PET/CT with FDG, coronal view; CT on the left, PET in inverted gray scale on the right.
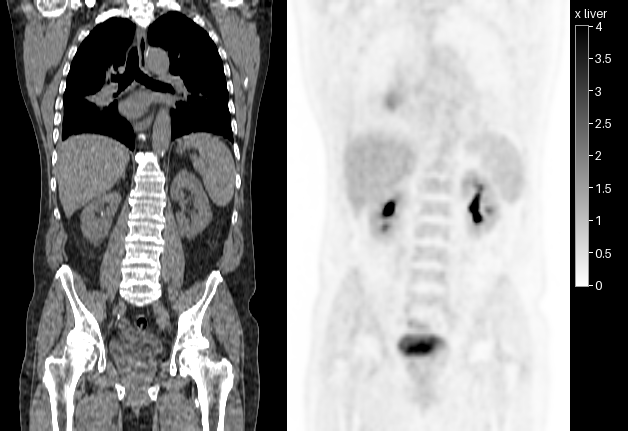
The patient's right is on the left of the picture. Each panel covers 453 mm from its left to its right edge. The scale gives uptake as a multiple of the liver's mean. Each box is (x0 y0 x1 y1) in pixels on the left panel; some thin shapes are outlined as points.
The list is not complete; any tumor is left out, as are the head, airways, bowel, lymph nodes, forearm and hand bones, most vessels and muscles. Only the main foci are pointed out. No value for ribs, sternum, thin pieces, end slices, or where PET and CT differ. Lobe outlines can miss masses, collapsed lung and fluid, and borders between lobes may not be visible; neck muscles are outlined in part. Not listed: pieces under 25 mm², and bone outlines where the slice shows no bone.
The plane lies in the middle of the trunk.
| Structure | Location | Uptake |
|---|---|---|
| right adrenal | (120 169 124 177) | - |
| bladder | (110 337 162 358) | peak above the display maximum of 4 x liver |
| left kidney | (170 169 212 236) | about 1.2 x liver |
| right kidney | (80 194 121 239) | about 1.3 x liver |
| liver | (56 134 129 218) | here 1.0 times the whole liver's mean |
| lower lobe of the left lung | (172 75 232 140) | about 0.3 x liver |
| lower lobe of the right lung | (62 100 133 149) | about 0.4 x liver |
| middle lobe of the right lung | (80 94 93 99) | - |
| upper lobe of the left lung | (147 12 223 80) | about 0.2 x liver |
| upper lobe of the right lung | (63 19 133 105) | about 0.3 x liver |
| spleen | (177 131 234 205) | about 0.8 x liver |
| stomach with its contents | (176 147 183 152) | - |
| left atrium | (122 94 147 118) | about 0.7 x liver |
| aorta | (152 109 170 155) and (147 47 168 74) | about 0.7 x liver |
| left iliac vein | (153 303 169 327) | - |
| right iliac vein | (114 303 122 314) | - |
| pulmonary artery | (160 72 182 86) and (109 87 115 93) | - |
| left gluteus medius | (211 284 239 355) | about 0.3 x liver |
| right gluteus medius | (36 281 62 361) | about 0.5 x liver |
| left gluteus minimus | (201 309 217 355) | about 0.5 x liver |
| right gluteus minimus | outline 65,297 67,297 73,309 74,324 72,330 67,334 61,349 51,355 65,327 | about 0.7 x liver |
| left iliopsoas muscle | outline 168,203 182,250 182,280 179,293 185,294 186,290 189,287 193,287 194,284 203,284 204,287 203,296 194,305 191,305 187,311 182,311 181,314 177,311 175,300 170,296 164,277 163,256 166,249 166,240 163,231 166,227 165,212 | about 0.3 x liver |
| right iliopsoas muscle | outline 123,203 127,203 127,214 123,240 124,252 119,265 119,277 116,281 116,286 113,287 112,293 106,300 102,318 100,321 96,321 94,315 79,299 76,293 75,281 76,278 80,278 87,290 101,289 100,272 106,247 | about 0.4 x liver |
| left iliac bone and acetabulum | outline 212,272 219,272 222,280 218,281 215,293 207,303 201,319 200,333 207,340 208,346 205,349 189,349 175,362 175,374 170,374 169,365 172,361 177,339 180,315 183,312 187,312 188,309 192,309 202,299 208,278 | about 0.4 x liver |
| left ischiopubic ramus | (148 384 158 399) | - |
| right iliac bone and acetabulum | outline 62,265 67,265 72,275 76,296 91,312 96,322 105,356 104,371 98,371 98,355 90,352 86,346 69,346 67,343 68,334 75,327 75,315 65,287 62,286 61,278 56,277 56,272 62,268 | about 0.5 x liver |
| right ischiopubic ramus | (115 384 124 399) | - |
| sacrum | (121 290 159 305) | about 0.7 x liver |
| right clavicle | (86 0 94 5) | - |
| left femur | (179 347 232 430) | about 0.3 x liver |
| right femur | (44 340 95 430) | about 0.4 x liver |
| left humerus | (219 0 242 5) | - |
| right humerus | (37 0 67 15) | about 0.3 x liver |
| right scapula | (71 0 79 8) | - |
| vertebrae (parts of 10 levels) | (127 0 146 5) and (130 3 152 21) and (139 22 149 24) and (143 153 156 158) and (136 159 162 177) and (131 178 164 199) and (129 200 164 221) and (125 222 162 243) and (123 244 162 268) and (120 269 159 286) | about 0.6 x liver |
| right ribs | (96 9 128 24) and (78 31 88 40) and (69 47 75 58) and (63 62 69 74) and (59 81 65 93) and (56 100 61 108) and (54 116 59 124) and (54 131 57 143) and (52 153 55 165) and (51 178 54 190) and (54 209 58 218) | - |
| left ribs | (163 0 179 8) and (194 16 203 24) and (210 31 217 40) and (218 50 226 58) and (224 66 229 74) and (227 81 232 93) and (229 100 234 111) and (232 119 236 133) and (234 144 239 158) and (236 175 239 186) and (232 212 237 224) | - |
Increased uptake in or close to the bladder lies at (112 337 152 355); peak above the display maximum of 4 x liver. Increased uptake in or close to the left kidney lies at (181 184 195 224) and (200 209 203 211); brightest of these: peak above the display maximum of 4 x liver. Increased uptake in or close to the right kidney lies at (94 200 108 218) and (95 225 101 230); brightest of these: peak above the display maximum of 4 x liver.
A focus of increased uptake lies in the chest, right of the midline, at (100 94 108 108); up to 1.7 x liver.